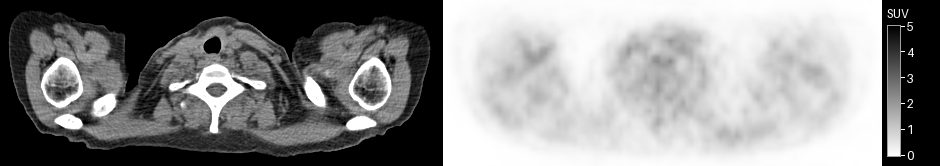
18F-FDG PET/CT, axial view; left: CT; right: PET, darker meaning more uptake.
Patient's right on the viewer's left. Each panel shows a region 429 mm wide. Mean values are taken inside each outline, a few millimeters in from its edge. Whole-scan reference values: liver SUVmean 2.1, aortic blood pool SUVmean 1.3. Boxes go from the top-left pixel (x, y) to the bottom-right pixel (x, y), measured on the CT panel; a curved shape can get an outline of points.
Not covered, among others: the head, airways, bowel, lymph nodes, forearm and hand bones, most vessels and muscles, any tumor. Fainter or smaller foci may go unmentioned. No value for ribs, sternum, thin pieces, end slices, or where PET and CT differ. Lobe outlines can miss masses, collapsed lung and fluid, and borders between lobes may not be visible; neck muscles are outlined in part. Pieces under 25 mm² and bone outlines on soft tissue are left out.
Level of the thoracic inlet.
Left lobe of the thyroid: (222, 38) to (231, 44). Right lobe of the thyroid: (196, 36) to (209, 55). The left paraspinal muscles are at (222, 101) to (247, 126), mean SUV 1.1. The right paraspinal muscles are at (183, 101) to (209, 124), mean SUV 0.8. Left clavicle at (304, 77) to (326, 106). The right clavicle is at (92, 94) to (116, 114). Left humerus (349, 57) to (390, 110): mean SUV 0.9. Right humerus, (41, 57) to (82, 107), mean SUV 1.0. Left scapula at (347, 114) to (374, 129). Right scapula, (56, 113) to (81, 128), mean SUV 1.0. The vertebrae (parts of two levels) are at (203, 64) to (227, 72) and outline (202, 74) (216, 79) (229, 74) (234, 82) (246, 88) (219, 108) (215, 132) (210, 129) (213, 123) (210, 105) (195, 93) (182, 92) (183, 88) (196, 84), mean SUV 1.3. The right rib is at (170, 81) to (188, 89). Left rib at (236, 76) to (264, 88).